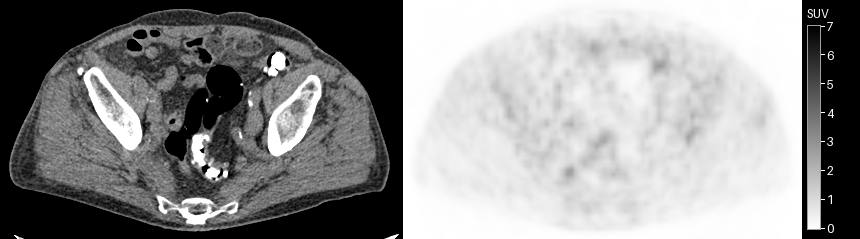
FDG PET/CT, transverse slice; CT on the left, PET in inverted gray scale on the right.
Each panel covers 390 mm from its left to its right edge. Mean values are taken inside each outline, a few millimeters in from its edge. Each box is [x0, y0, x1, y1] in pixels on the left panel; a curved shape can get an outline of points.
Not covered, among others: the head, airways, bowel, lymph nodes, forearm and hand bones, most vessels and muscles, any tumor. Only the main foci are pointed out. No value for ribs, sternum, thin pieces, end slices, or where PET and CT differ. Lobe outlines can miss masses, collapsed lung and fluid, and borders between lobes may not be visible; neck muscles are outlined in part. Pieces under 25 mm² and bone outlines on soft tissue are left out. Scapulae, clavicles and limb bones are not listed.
Pelvic level.
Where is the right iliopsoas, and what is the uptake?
Outline 88,54 96,54 116,68 143,80 147,88 143,107 138,110 131,107 100,68 85,64; SUVmean 0.9.
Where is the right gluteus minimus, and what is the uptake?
Outline 68,74 80,80 90,105 115,142 91,130 74,102 67,82; SUVmean 0.9.
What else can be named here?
Right iliac vein: [147, 103, 160, 122]
Right gluteus maximus: outline 41,140 143,186 155,200 157,208 144,210 126,199 47,175 39,165; SUVmean 0.5
Right gluteus medius: [41, 82, 118, 162]; SUVmean 0.7
Left iliopsoas: [262, 62, 330, 108]; SUVmean 0.9
Left iliac vein: [245, 106, 261, 134]; SUVmean 1.2
Left hip bone: [268, 75, 320, 155]; SUVmean 1.4
Right iliac artery: [148, 88, 157, 102]
Left gluteus maximus: outline 364,159 367,159 366,173 360,181 291,196 252,213 239,211 250,197 287,174 318,172; SUVmean 0.5
Right hip bone: [84, 66, 141, 148]; SUVmean 1.3
Left gluteus minimus: outline 331,88 341,92 334,124 317,144 298,150 321,116; SUVmean 0.6
Sacrum: [158, 196, 237, 224]; SUVmean 0.8
Left iliac artery: [248, 86, 260, 105]
Left gluteus medius: [291, 94, 369, 170]; SUVmean 0.7